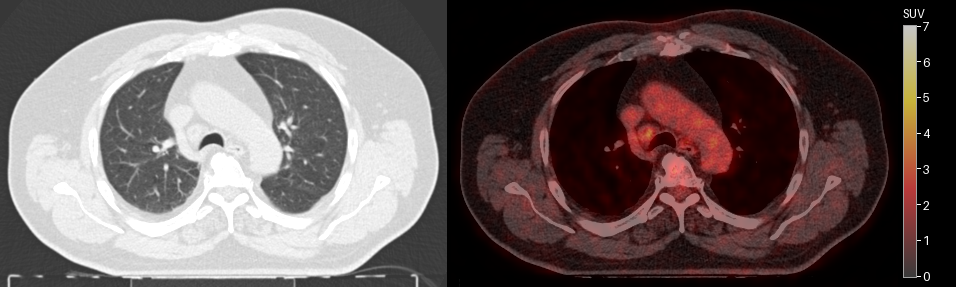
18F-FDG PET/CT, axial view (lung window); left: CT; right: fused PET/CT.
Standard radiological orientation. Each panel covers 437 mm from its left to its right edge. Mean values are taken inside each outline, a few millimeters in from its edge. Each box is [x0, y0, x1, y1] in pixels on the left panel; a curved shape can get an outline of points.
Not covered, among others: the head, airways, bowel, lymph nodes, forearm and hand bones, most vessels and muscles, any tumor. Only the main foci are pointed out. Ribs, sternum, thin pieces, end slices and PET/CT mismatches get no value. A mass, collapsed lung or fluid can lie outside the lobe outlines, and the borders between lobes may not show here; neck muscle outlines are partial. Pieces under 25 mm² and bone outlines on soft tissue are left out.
The slice passes through the chest.
Anatomy and uptake:
- Left lower lobe: [261, 181, 320, 213]; SUVmean 0.5
- Left upper lobe: [236, 52, 346, 196]; SUVmean 0.5
- Right upper lobe: [99, 61, 198, 214]; SUVmean 0.5
- Aorta: [193, 86, 280, 171]; SUVmean 2.2
- Left deep back muscles: [235, 209, 268, 234]; SUVmean 0.8
- Right deep back muscles: [186, 209, 225, 239]; SUVmean 0.6
- Left scapula: outline 378,176 387,177 389,181 376,190 353,215 337,223 324,238 320,238 332,222 354,211 368,197
- Right scapula: outline 61,182 66,183 77,194 82,206 90,214 122,231 117,231 91,217 82,209 73,195 57,192 54,187
- Sternum: [208, 33, 238, 55]
- Vertebrae (parts of two levels): [210, 152, 248, 187] and outline 210,194 218,195 227,203 244,195 248,197 245,202 232,209 231,231 226,212 220,205 209,199 and [247, 208, 260, 216]; SUVmean 1.9
- Right ribs: [155, 54, 171, 65] and [101, 72, 131, 105] and [90, 131, 97, 165] and [99, 181, 120, 211] and outline 205,182 210,188 193,220 162,234 150,234 133,227 132,221 155,225 182,214 203,193
- Left ribs: [270, 46, 299, 59] and [321, 69, 348, 107] and [349, 131, 355, 162] and [332, 175, 349, 204] and outline 249,183 252,193 270,209 296,220 305,220 305,224 302,227 290,227 265,218 247,188